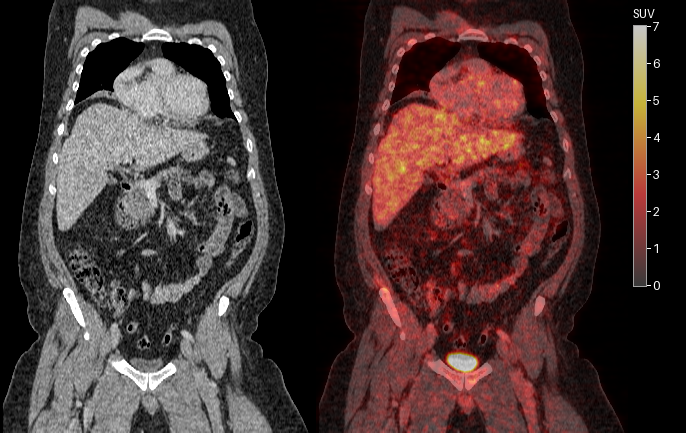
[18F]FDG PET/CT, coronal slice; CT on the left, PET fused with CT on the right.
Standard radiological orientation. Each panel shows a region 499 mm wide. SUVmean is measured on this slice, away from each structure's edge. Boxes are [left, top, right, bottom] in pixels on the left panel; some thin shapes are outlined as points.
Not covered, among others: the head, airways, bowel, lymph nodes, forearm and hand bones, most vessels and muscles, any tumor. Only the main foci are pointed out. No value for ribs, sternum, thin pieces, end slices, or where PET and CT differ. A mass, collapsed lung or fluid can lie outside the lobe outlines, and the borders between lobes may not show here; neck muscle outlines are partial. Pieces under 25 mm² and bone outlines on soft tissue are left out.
The plane lies in the middle of the trunk.
Bladder [130, 358, 162, 370]: peak above the display maximum of SUV 7. Gallbladder at [108, 178, 116, 183]. Liver, [56, 114, 205, 230], mean SUV 3.0. The middle lobe of the right lung is at [75, 67, 123, 102], mean SUV 0.6, well below the liver. Upper lobe of the left lung, outline 165,43 198,45 202,49 207,49 211,52 219,64 228,96 229,110 234,117 228,117 227,115 219,117 214,113 206,82 191,74 189,70 186,70 178,63 165,57 162,50 162,45, mean SUV 0.4, well below the liver. The upper lobe of the right lung is at [82, 37, 142, 76], mean SUV 0.5, well below the liver. Pancreas, [127, 184, 153, 220] and [148, 165, 189, 181], mean SUV 1.6, below the liver. Spleen at [227, 156, 234, 164]. Stomach with its contents, [182, 139, 208, 160], mean SUV 2.1; in or next to it: SUV up to 5.0 here. Heart muscle [157, 73, 209, 123]: mean SUV 2.2, below the liver. Right atrium [113, 67, 140, 111]: mean SUV 1.9, below the liver. The left ventricle is at [169, 79, 201, 115], mean SUV 2.1, below the liver. The right ventricle is at [138, 60, 173, 117] and [136, 69, 140, 72], mean SUV 1.9, below the liver. Left external iliac artery at [181, 330, 192, 340]. Right iliac artery at [110, 322, 116, 329]. Left external iliac or femoral vein outline 183,337 189,341 192,365 203,375 203,380 196,378 190,360 183,355 180,348 180,341: mean SUV 1.3, below the liver. Right external iliac or femoral vein, [110, 328, 119, 348], mean SUV 1.5, below the liver. The portal or splenic vein is at [136, 180, 159, 190] and [122, 157, 130, 164]. The right gluteus medius is at [58, 311, 62, 323]. Right gluteus minimus [63, 304, 75, 336]: mean SUV 1.2. Left iliopsoas muscle [194, 298, 231, 376]: mean SUV 1.0. The right iliopsoas muscle is at [72, 298, 109, 396], mean SUV 1.4. Left pubis [149, 362, 174, 389]: mean SUV 2.4. Left iliac bone [219, 296, 228, 314]: mean SUV 1.8. Right pubis [115, 360, 146, 389]: mean SUV 2.0. The right iliac bone is at outline 66,287 73,292 83,322 82,325 77,321 63,295 63,289 and [84, 334, 87, 338], mean SUV 2.4. The sternum is at [143, 30, 170, 40]. The right ribs are at [108, 34, 117, 38] and [92, 39, 99, 46] and [82, 49, 87, 55] and [76, 66, 81, 72] and [73, 82, 78, 91] and [66, 99, 72, 110] and [58, 124, 62, 134] and [52, 154, 56, 162] and [49, 184, 54, 192]. Left ribs: [188, 37, 201, 44] and [208, 45, 215, 51] and [218, 56, 223, 65] and [224, 71, 229, 80] and [228, 90, 232, 98] and [235, 112, 240, 121] and [247, 139, 251, 151] and [247, 169, 254, 177].